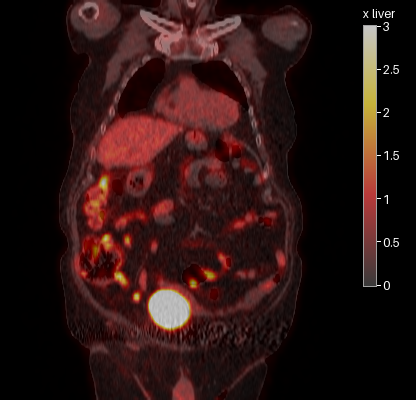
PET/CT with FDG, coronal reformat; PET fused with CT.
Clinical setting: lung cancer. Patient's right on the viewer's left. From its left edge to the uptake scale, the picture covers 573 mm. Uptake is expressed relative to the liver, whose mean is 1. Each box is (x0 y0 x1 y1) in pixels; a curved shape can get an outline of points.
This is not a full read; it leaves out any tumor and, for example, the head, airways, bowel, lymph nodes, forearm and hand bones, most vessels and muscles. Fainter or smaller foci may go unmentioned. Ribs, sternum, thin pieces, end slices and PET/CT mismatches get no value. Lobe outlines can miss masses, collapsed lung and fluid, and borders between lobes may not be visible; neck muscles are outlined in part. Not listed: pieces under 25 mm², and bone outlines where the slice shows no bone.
The plane lies in the front part of the trunk.
| Structure | Location | Uptake |
|---|---|---|
| bladder | (149 294 186 327) | peak above the display maximum of 3 x liver |
| liver | (97 119 181 168) | mean uptake on this slice 1.0 times the whole liver's mean |
| middle lobe of the right lung | (119 91 150 115) | about 0.2 x liver |
| upper lobe of the left lung | (193 62 246 108) | about 0.2 x liver |
| upper lobe of the right lung | (126 59 163 90) | about 0.2 x liver |
| stomach with its contents | (127 169 151 196) and (184 131 206 149) | about 0.6 x liver |
| heart muscle | (195 91 238 130) | about 0.6 x liver |
| right atrium | (155 100 164 111) | - |
| left ventricle | (204 97 233 124) | about 0.7 x liver |
| right ventricle | (163 81 203 127) | about 0.6 x liver |
| left clavicle | (196 19 239 43) | about 0.4 x liver |
| right clavicle | (141 12 182 40) | about 0.4 x liver |
| right humerus | (79 3 98 21) | about 0.3 x liver |
| sternum | (168 37 203 58) | - |
| right ribs | (143 56 149 61) and (132 69 137 74) and (115 94 119 102) and (110 109 113 115) and (101 125 104 133) | - |
| left ribs | (224 59 230 65) and (236 72 240 80) and (245 87 249 96) and (249 106 252 115) and (252 122 255 127) and (256 134 260 146) and (264 166 268 174) | - |
There is increased uptake outside the named organs at (100 178 106 186), (116 272 122 280), (102 234 107 240), (206 272 213 277), (190 281 195 286) and (134 294 138 299) (highest among them: peak above the display maximum of 3 x liver).